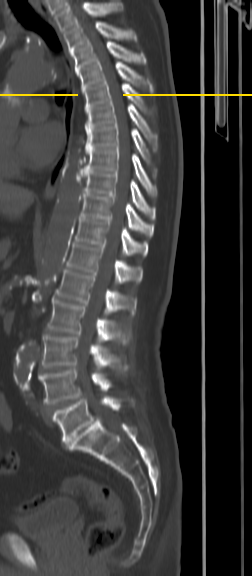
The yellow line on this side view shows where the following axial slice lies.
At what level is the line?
The line runs through the body of T5.
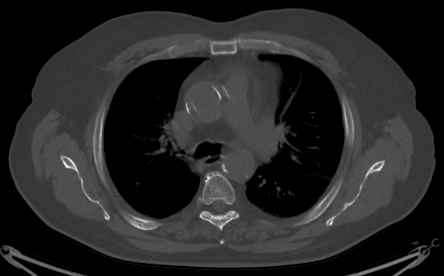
CT, axial slice, bone window.
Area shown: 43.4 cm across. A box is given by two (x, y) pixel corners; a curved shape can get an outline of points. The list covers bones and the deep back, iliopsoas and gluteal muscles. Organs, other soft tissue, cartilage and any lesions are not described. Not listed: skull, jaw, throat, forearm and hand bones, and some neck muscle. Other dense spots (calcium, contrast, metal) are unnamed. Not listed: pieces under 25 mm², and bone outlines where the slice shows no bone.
Labeled structures:
T5 vertebra: (202, 172)-(234, 204) and (199, 210)-(239, 228)
Left 3rd rib: (279, 47)-(313, 62)
Left 4th rib: (344, 101)-(353, 147)
Left 5th rib: outline (338, 183) (339, 186) (333, 198) (317, 217) (300, 225) (292, 225) (310, 212)
Right 3rd rib: (136, 53)-(164, 65)
Right 4th rib: (93, 107)-(107, 188)
Right 5th rib: (125, 216)-(161, 229)
Sternum: (210, 40)-(236, 54)
Left scapula: outline (382, 160) (384, 164) (381, 169) (366, 177) (354, 201) (340, 212) (330, 225) (327, 225) (327, 220) (357, 194) (370, 166)
Right scapula: outline (61, 156) (69, 157) (75, 163) (86, 193) (101, 204) (109, 219) (105, 218) (102, 208) (86, 196) (77, 173) (63, 164)
Left deep back muscles: (226, 222)-(263, 242)
Right deep back muscles: (177, 222)-(216, 242)